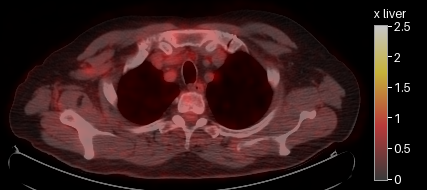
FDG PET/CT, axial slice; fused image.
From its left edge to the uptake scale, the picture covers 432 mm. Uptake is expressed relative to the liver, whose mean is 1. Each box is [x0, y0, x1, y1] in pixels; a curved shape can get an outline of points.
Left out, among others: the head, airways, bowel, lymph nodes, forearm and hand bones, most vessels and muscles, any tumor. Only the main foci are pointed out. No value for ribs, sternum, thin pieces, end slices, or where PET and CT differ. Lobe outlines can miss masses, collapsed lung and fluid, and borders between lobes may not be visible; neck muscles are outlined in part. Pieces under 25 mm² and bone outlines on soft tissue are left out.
Level of the thoracic inlet.
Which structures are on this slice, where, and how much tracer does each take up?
| Structure | Location | Uptake |
|---|---|---|
| upper lobe of the left lung | [208, 53, 270, 127] | about 0.2 x liver |
| upper lobe of the right lung | [118, 64, 178, 123] | about 0.2 x liver |
| left paraspinal muscles | [192, 131, 217, 151] | about 0.4 x liver |
| right paraspinal muscles | [157, 129, 183, 151] | about 0.3 x liver |
| left clavicle | [205, 41, 217, 50] | - |
| right clavicle | [157, 41, 172, 53] | - |
| left scapula | outline 303,111 314,111 315,114 312,118 303,119 288,136 287,154 280,152 276,140 265,139 247,144 261,137 280,135 289,131 296,125 | - |
| right scapula | outline 64,109 74,110 100,132 106,133 96,134 92,138 93,154 90,158 84,155 78,131 60,120 60,113 | about 0.4 x liver |
| sternum | [162, 29, 213, 47] | - |
| vertebrae (parts of two levels) | [178, 93, 203, 113] and [160, 116, 183, 132] and [197, 119, 205, 124] and [179, 124, 191, 147] and [205, 126, 217, 137] | about 0.6 x liver |
| right ribs | outline 144,42 147,47 147,54 138,66 124,72 126,64 137,55 139,46 and [104, 83, 116, 105] and [132, 121, 161, 132] | - |
| left ribs | [227, 35, 246, 52] and [267, 69, 278, 86] and outline 272,112 264,126 246,136 224,135 216,132 211,123 213,121 230,130 242,130 256,125 | - |